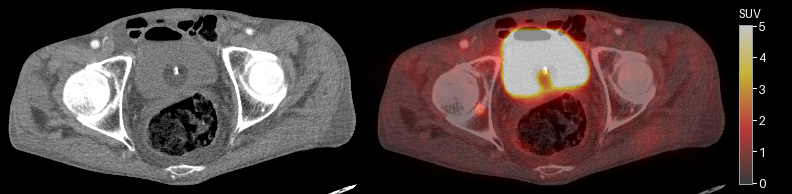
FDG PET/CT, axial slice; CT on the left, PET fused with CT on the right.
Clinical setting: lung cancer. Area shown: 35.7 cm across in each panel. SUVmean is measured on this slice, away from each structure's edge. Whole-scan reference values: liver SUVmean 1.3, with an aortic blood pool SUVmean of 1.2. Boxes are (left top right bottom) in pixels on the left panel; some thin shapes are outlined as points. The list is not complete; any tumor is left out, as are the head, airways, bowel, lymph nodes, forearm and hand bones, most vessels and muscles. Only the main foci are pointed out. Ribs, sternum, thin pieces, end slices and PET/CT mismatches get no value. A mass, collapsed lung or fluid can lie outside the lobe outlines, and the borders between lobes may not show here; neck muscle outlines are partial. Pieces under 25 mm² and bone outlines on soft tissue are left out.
The slice passes through the pelvis.
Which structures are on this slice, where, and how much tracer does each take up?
Urinary bladder (138 81 155 95) and (193 43 209 60): peak above SUV 5, the top of the scale. Left external iliac or femoral artery: (246 29 253 35). Right external iliac or femoral artery at (91 39 99 48). Left external iliac or femoral vein at (231 33 245 44). The right external iliac or femoral vein is at (100 42 113 54). The left gluteus maximus is at outline 326,110 335,110 335,123 324,137 299,141 284,151 236,168 222,165 222,159 232,150 282,122, SUVmean 0.7. The right gluteus maximus is at (35 138 158 177), SUVmean 0.5. Left gluteus medius, (297 50 339 115), SUVmean 0.6. Right gluteus medius, (12 90 51 138), SUVmean 0.5. The left gluteus minimus is at (285 49 316 106), SUVmean 0.6. The right gluteus minimus is at (39 98 70 123). Left iliopsoas, (248 25 295 49), SUVmean 0.6. Right iliopsoas, (52 42 96 61), SUVmean 0.8. Left ilium and acetabulum (222 47 285 132): SUVmean 0.7. Right hip bone around the acetabulum (79 55 133 145): SUVmean 0.9. Coccyx or lowest sacrum at (166 164 202 175). The left femur is at (248 60 286 95), SUVmean 0.6. Right femur, (62 68 110 115), SUVmean 0.5.
On PET there is increased uptake at (134 29 219 95), in or next to the urinary bladder (peak above SUV 5, the top of the scale).